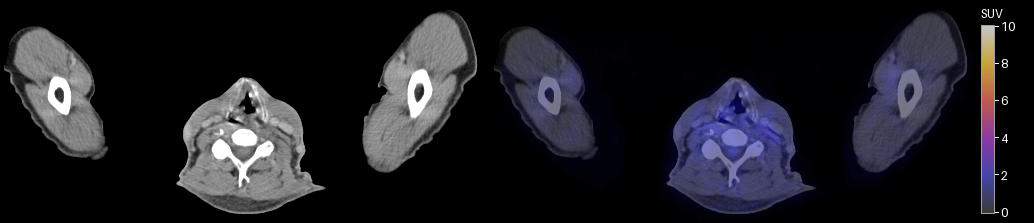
FDG PET/CT, transverse slice; left: CT; right: fused PET/CT.
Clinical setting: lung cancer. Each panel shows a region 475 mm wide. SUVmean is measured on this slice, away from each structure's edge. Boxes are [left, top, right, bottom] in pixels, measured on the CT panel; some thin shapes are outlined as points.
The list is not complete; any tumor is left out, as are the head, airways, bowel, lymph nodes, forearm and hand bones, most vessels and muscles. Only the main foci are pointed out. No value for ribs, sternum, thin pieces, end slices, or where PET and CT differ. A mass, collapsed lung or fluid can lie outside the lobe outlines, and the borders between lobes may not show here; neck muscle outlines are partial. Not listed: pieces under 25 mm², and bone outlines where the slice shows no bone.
Middle of the neck.
Left humerus, [408, 68, 431, 118], mean SUV 0.5. Right humerus [48, 76, 70, 114]: mean SUV 0.7. Cervical vertebrae (parts of two levels) [232, 129, 256, 145] and outline 218,140 222,140 233,156 243,163 250,160 263,143 270,142 273,150 265,156 254,158 245,169 248,181 243,177 240,185 240,171 234,160 230,156 217,157 212,150: mean SUV 1.4.